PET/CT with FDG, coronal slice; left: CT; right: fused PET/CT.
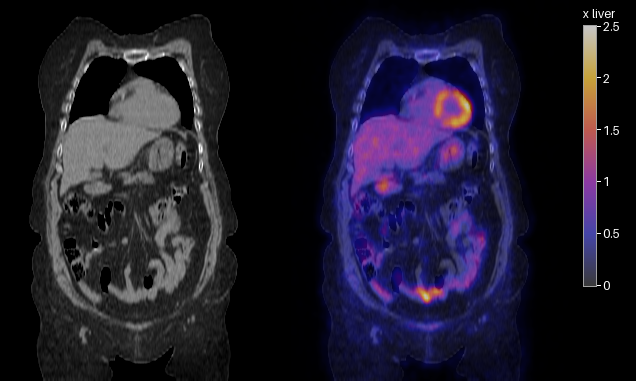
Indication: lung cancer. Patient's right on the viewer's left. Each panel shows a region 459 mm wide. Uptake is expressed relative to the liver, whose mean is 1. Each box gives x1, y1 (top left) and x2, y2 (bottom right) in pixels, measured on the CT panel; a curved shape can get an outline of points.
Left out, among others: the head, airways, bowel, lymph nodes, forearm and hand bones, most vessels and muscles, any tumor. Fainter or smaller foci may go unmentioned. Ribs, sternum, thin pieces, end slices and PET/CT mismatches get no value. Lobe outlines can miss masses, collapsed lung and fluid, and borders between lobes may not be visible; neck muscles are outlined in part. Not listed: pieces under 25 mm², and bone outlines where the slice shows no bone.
The plane lies in the front part of the trunk.
Outlined structures:
Gallbladder: x1=89 y1=175 x2=96 y2=180
Liver: x1=59 y1=116 x2=159 y2=193; here 0.9 times the whole liver's mean
Middle lobe of the right lung: x1=70 y1=81 x2=116 y2=121; about 0.3 x liver
Upper lobe of the left lung: outline 156,59 173,59 178,68 181,69 182,74 185,75 189,93 192,97 192,121 189,127 183,124 183,103 177,94 170,90 169,86 160,83 159,80 155,80 154,77 147,77 146,74 138,74 135,71 134,66 138,66 139,62 155,62; about 0.2 x liver
Upper lobe of the right lung: x1=82 y1=59 x2=125 y2=80; about 0.2 x liver
Pancreas: x1=123 y1=172 x2=153 y2=183
Stomach with its contents: x1=149 y1=137 x2=174 y2=171; about 0.9 x liver
Heart muscle: x1=145 y1=94 x2=180 y2=127; up to 2.4 x liver
Right atrium: x1=112 y1=91 x2=126 y2=99 and x1=112 y1=106 x2=118 y2=111
Left ventricle: x1=152 y1=97 x2=175 y2=124; about 1.1 x liver
Right ventricle: x1=118 y1=78 x2=157 y2=127; about 0.8 x liver
Sternum: x1=124 y1=50 x2=147 y2=65
Right ribs: x1=84 y1=66 x2=88 y2=71 and x1=70 y1=94 x2=73 y2=99 and x1=66 y1=103 x2=69 y2=111 and x1=61 y1=122 x2=65 y2=130
Left ribs: x1=179 y1=66 x2=184 y2=71 and x1=189 y1=78 x2=192 y2=86 and x1=194 y1=106 x2=198 y2=115 and x1=195 y1=122 x2=199 y2=130 and x1=198 y1=144 x2=201 y2=152
Further areas of uptake in the abdomen or pelvis: x1=132 y1=294 x2=137 y2=299; up to 2.4 x liver.